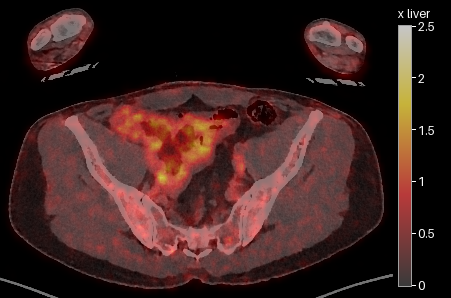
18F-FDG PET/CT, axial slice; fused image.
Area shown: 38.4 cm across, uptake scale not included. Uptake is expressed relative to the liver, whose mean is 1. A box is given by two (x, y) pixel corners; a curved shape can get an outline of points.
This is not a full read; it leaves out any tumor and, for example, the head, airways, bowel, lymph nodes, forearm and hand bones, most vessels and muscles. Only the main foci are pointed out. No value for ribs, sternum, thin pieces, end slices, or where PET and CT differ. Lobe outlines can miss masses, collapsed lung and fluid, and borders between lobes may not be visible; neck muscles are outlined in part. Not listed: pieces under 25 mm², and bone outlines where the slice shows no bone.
Pelvic level.
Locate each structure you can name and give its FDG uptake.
Left iliac artery: (234, 143)-(241, 153). Right iliac artery at (143, 148)-(151, 158). Left iliac vein: (234, 155)-(244, 174). Right iliac vein: (146, 157)-(156, 171). Left paraspinal muscles, (205, 252)-(227, 270), about 0.2 x liver. Right paraspinal muscles, (168, 252)-(191, 268), about 0.3 x liver. The left gluteus maximus is at outline (337, 200) (341, 203) (341, 216) (327, 233) (261, 264) (240, 265) (243, 252) (276, 226) (307, 217), about 0.3 x liver. Right gluteus maximus outline (52, 200) (144, 246) (161, 260) (164, 270) (149, 273) (72, 244) (55, 228): about 0.3 x liver. Left gluteus medius outline (334, 125) (341, 125) (348, 139) (347, 162) (338, 196) (271, 221) (272, 214) (283, 200) (316, 167): about 0.3 x liver. Right gluteus medius, outline (45, 134) (56, 135) (64, 146) (77, 181) (116, 209) (122, 217) (121, 225) (108, 224) (84, 211) (63, 207) (52, 199) (43, 161) (42, 137), about 0.3 x liver. Left gluteus minimus outline (320, 122) (330, 126) (327, 141) (310, 171) (298, 184) (288, 187) (289, 180) (305, 158) (309, 137): about 0.2 x liver. Right gluteus minimus outline (60, 128) (70, 132) (85, 167) (110, 199) (103, 198) (78, 176) (66, 154): about 0.2 x liver. Left iliopsoas muscle (239, 112)-(307, 178): about 0.2 x liver. Right iliopsoas muscle, (88, 123)-(145, 184), about 0.2 x liver. The left iliac bone is at outline (315, 110) (320, 110) (323, 117) (309, 136) (300, 167) (278, 191) (260, 229) (243, 246) (244, 213) (249, 203) (249, 191) (256, 181) (271, 174) (284, 161) (299, 131), about 0.5 x liver. The right iliac bone is at outline (69, 116) (76, 116) (106, 169) (142, 194) (140, 203) (152, 225) (151, 246) (144, 246) (135, 236) (114, 197) (90, 173) (80, 142) (71, 128) (64, 124), about 0.6 x liver. Sacrum, outline (246, 194) (248, 201) (242, 216) (242, 241) (234, 252) (216, 249) (218, 238) (209, 240) (211, 252) (199, 259) (183, 252) (187, 242) (179, 236) (174, 239) (177, 249) (168, 255) (163, 255) (153, 246) (152, 219) (144, 207) (144, 197) (162, 211) (172, 227) (199, 231) (214, 230) (225, 224) (239, 199), about 0.6 x liver.